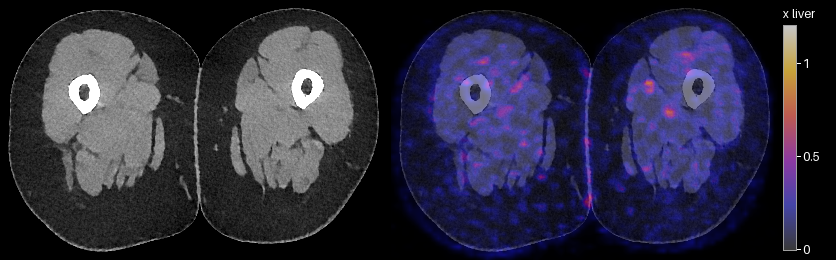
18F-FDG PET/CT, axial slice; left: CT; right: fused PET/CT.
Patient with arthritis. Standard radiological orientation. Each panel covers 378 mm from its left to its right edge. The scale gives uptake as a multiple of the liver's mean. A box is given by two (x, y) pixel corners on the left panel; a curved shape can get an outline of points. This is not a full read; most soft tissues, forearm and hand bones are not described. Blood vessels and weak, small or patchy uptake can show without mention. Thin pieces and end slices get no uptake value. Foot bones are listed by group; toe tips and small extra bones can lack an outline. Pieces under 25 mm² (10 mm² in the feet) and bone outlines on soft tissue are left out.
Thighs.
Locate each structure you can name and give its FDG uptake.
Left femur, (292, 68)-(323, 107), mean uptake 0.1 times the liver's. The right femur is at (68, 73)-(100, 113), mean uptake 0.1 times the liver's.